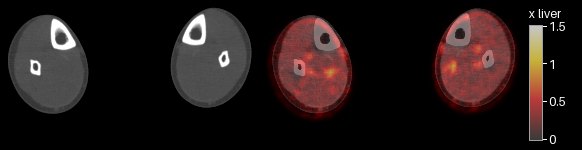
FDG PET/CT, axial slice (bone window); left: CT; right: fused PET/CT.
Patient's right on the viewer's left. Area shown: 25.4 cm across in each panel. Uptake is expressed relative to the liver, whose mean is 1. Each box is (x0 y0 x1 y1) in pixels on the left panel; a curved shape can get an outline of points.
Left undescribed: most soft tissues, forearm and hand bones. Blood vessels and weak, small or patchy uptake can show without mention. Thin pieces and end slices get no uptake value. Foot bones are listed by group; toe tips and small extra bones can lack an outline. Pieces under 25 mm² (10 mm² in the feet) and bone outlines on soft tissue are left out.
The slice passes through the lower legs.
On this slice:
- Left fibula: (218 50 229 67)
- Right fibula: (29 59 41 75)
- Left tibia: (182 14 206 46); mean uptake 0.1 times the liver's
- Right tibia: (49 18 75 51); mean uptake 0.1 times the liver's